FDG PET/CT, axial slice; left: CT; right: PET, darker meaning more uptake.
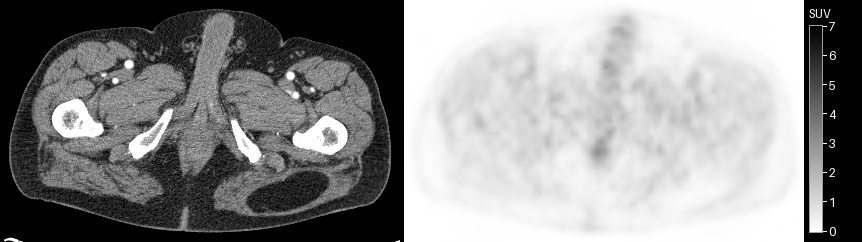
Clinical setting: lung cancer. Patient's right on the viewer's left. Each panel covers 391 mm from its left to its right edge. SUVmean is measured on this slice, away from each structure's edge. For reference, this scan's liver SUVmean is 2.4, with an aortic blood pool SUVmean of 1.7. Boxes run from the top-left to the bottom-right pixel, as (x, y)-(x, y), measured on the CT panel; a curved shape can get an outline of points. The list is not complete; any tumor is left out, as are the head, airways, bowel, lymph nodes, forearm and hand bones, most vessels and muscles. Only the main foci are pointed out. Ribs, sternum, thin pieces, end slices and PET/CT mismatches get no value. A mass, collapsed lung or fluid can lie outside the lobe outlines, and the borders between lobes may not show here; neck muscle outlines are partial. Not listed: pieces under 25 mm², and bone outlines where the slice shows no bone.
The slice passes through the pelvis.
On this slice:
Left gluteus maximus: (217, 171)-(293, 210) and (325, 168)-(351, 197); SUVmean 0.8
Right gluteus maximus: (41, 150)-(157, 200); SUVmean 0.7
Left inferior pubic (ischiopubic) ramus and ischium: (231, 121)-(259, 161); SUVmean 1.2
Right inferior pubic (ischiopubic) ramus and ischium: outline (168, 110) (171, 110) (171, 115) (157, 143) (141, 156) (132, 155) (129, 149) (131, 142) (138, 134) (150, 130); SUVmean 1.2
Left femur: (293, 116)-(347, 154); SUVmean 1.0
Right femur: (52, 99)-(102, 137); SUVmean 1.0